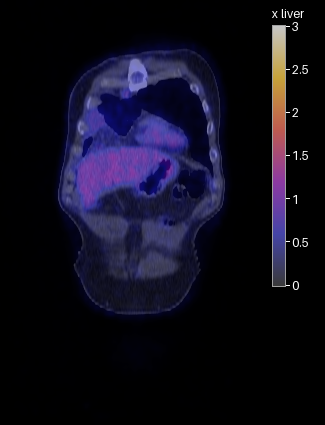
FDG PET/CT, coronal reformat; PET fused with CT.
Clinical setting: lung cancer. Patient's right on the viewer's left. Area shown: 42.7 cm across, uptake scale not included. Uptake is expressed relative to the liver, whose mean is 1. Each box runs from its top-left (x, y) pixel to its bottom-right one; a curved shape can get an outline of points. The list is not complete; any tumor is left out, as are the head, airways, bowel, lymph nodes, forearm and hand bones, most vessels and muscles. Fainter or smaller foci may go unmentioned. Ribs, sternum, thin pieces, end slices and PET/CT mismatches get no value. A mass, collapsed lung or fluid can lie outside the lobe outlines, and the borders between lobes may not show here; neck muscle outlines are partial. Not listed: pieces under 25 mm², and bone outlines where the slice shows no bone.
The plane lies in the front part of the trunk.
| Structure | Location | Uptake |
|---|---|---|
| gallbladder | (87, 200) to (95, 208) | - |
| liver | (74, 147) to (166, 205) | mean uptake on this slice 0.9 times the whole liver's mean |
| left lower lobe | (202, 159) to (211, 168) | - |
| right lower lobe | (84, 141) to (90, 152) | - |
| right middle lobe | (101, 106) to (138, 133) | - |
| left upper lobe | (139, 81) to (207, 161) | mean uptake 0.2 times the liver's |
| right upper lobe | (100, 100) to (138, 108) | - |
| stomach | (136, 156) to (179, 199) | mean uptake 0.6 times the liver's |
| right ventricle | (142, 119) to (179, 146) | mean uptake 0.8 times the liver's |
| sternum | (128, 59) to (146, 93) | - |
| right rib | (78, 122) to (80, 130) | - |
| left ribs | (191, 84) to (197, 93) and (202, 103) to (207, 111) and (207, 122) to (212, 133) and (210, 150) to (215, 158) | - |